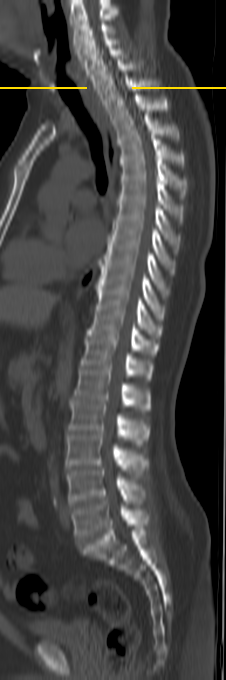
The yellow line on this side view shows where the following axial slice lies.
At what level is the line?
Level: C7.
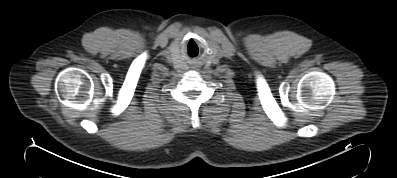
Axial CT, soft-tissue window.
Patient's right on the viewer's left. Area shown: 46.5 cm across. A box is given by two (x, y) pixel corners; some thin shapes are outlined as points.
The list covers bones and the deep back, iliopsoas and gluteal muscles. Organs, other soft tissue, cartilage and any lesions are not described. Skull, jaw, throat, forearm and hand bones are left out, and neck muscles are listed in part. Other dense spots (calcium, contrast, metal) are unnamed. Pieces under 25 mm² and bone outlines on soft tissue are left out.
Structures:
- Part of C6: (185, 71)-(197, 75)
- C7: outline (184, 76) (198, 76) (205, 82) (221, 85) (198, 106) (198, 124) (195, 127) (192, 125) (191, 108) (177, 100) (168, 90) (162, 90) (166, 85) (175, 87)
- Left clavicle: (260, 84)-(286, 125)
- Right clavicle: outline (144, 53) (145, 58) (131, 97) (127, 105) (114, 114) (110, 108) (112, 102) (119, 95) (132, 64)
- Left humerus: (297, 71)-(334, 111)
- Right humerus: (55, 68)-(94, 110)
- Left scapula: outline (283, 84) (288, 87) (288, 101) (292, 104) (297, 103) (302, 109) (308, 112) (299, 113) (283, 104) (280, 95) (280, 89) and (298, 125)-(316, 136)
- Right scapula: (102, 75)-(114, 102) and (81, 119)-(96, 132) and (89, 97)-(105, 109)
- Left paraspinal muscles (part): (201, 102)-(224, 127)
- Right paraspinal muscles (part): (161, 101)-(187, 126)